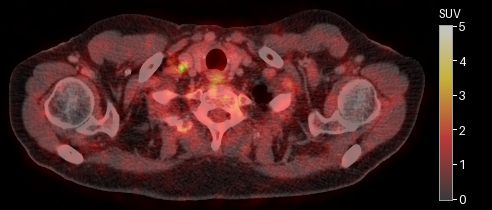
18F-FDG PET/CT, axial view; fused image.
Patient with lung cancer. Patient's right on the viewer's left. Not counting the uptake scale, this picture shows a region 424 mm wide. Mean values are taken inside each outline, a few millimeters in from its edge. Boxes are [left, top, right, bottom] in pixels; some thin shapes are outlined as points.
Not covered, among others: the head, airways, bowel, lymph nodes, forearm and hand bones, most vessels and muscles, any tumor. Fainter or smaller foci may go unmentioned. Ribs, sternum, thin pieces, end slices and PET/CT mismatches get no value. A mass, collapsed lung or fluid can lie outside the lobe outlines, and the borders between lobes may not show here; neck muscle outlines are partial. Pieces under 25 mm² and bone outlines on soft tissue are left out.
Level of the thoracic inlet.
Structures:
Left thyroid lobe: [228, 53, 241, 77]
Right thyroid lobe: [193, 50, 204, 71]
Left deep back muscles: [223, 128, 250, 156]; SUVmean 0.9
Right deep back muscles: [182, 125, 209, 153]; SUVmean 1.0
Left clavicle: [260, 48, 283, 68]; SUVmean 0.7
Right clavicle: [138, 54, 161, 85]; SUVmean 0.7
Left humerus: [336, 78, 381, 127]; SUVmean 0.5
Right humerus: [44, 78, 94, 130]; SUVmean 0.4
Left scapula: [308, 110, 356, 134] and [342, 145, 362, 165]; SUVmean 0.7
Right scapula: [76, 102, 118, 135] and [55, 144, 82, 162]; SUVmean 0.8
Vertebrae (parts of two levels): [193, 91, 246, 149] and [177, 119, 192, 130]; SUVmean 1.8
Right ribs: [186, 90, 201, 98] and [154, 91, 176, 103] and [167, 117, 179, 124]
Left rib: [239, 95, 251, 104] and [268, 96, 289, 110]